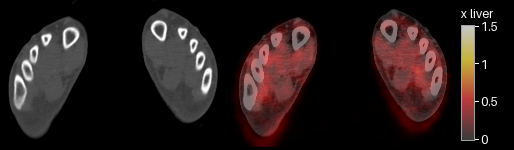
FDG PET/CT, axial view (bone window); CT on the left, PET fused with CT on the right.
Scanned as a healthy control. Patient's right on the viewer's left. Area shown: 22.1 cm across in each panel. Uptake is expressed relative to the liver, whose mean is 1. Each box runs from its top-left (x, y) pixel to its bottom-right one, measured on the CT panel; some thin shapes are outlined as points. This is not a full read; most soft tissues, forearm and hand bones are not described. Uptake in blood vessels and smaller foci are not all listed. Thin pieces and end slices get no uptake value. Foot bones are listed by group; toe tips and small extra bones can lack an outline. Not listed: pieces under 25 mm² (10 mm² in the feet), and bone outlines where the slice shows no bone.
The slice passes through the ankles or feet.
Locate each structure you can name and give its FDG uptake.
| Structure | Location | Uptake |
|---|---|---|
| left metatarsal bones | (189, 38) to (211, 96) and (150, 19) to (167, 42) and (177, 27) to (187, 39) | mean uptake 0.2 times the liver's |
| right metatarsal bones | outline (45, 33) (50, 33) (51, 39) (46, 46) (39, 46) (33, 78) (27, 84) (24, 103) (18, 109) (14, 104) (15, 75) (32, 46) (39, 45) and (62, 26) to (79, 50) | mean uptake 0.1 times the liver's |